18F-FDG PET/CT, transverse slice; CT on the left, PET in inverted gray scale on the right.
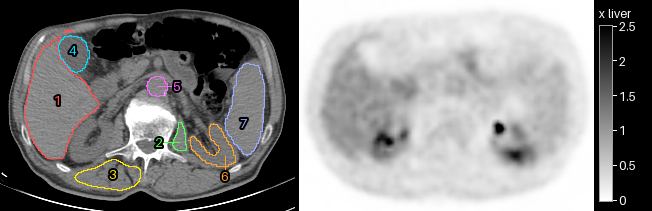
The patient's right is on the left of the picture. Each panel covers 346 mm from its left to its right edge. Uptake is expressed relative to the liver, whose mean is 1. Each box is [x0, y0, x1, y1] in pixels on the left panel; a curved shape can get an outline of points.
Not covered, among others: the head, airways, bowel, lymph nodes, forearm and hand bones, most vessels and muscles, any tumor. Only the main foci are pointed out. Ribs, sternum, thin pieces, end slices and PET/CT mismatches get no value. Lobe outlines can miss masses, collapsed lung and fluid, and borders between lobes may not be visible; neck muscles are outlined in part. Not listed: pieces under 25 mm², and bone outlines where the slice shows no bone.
Abdomen.
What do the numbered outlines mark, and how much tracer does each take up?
1: liver, mean uptake on this slice 1.0 times the whole liver's mean
2: left psoas, mean uptake 0.2 times the liver's
3: right deep back muscles, mean uptake 0.3 times the liver's
4: gallbladder, mean uptake 0.3 times the liver's
5: aorta, mean uptake 0.8 times the liver's
6: left kidney, mean uptake 1.4 times the liver's
7: spleen, mean uptake 0.7 times the liver's
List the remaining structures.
Right kidney: [70, 117, 110, 162]; mean uptake 1.5 times the liver's
Pancreas: [118, 59, 142, 82]; mean uptake 0.7 times the liver's
Inferior vena cava: [117, 87, 130, 95]
Left deep back muscles: [150, 161, 216, 192]; mean uptake 0.3 times the liver's
Right psoas: [111, 117, 122, 145]
Vertebra: [106, 107, 184, 170]; mean uptake 0.5 times the liver's
Right ribs: [22, 125, 29, 144] and [57, 164, 68, 171]
Left ribs: [263, 127, 271, 141] and [229, 165, 240, 172]
Increased uptake in or close to the left kidney lies at [196, 123, 204, 132] and [211, 152, 221, 158]; brightest of these: peak above 2.5 times the liver's mean, the top of the scale. Increased uptake in or close to the right kidney lies at [78, 134, 93, 144]; peak above 2.5 times the liver's mean, the top of the scale.